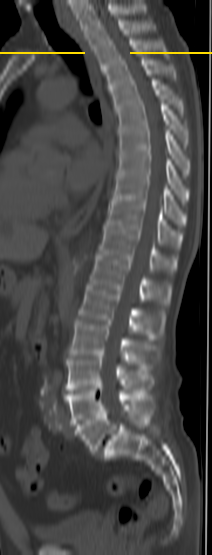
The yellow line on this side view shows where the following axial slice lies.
Level: T3.
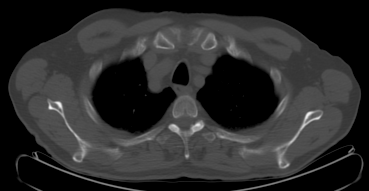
Transverse CT slice, bone window.
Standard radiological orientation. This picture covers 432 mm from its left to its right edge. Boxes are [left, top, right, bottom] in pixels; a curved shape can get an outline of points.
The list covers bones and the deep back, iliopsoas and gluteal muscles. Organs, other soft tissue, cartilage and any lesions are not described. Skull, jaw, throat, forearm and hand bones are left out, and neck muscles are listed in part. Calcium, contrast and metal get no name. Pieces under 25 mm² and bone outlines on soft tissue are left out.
[{"structure": "T3 vertebra", "location": "[172, 96, 197, 118] and outline 199,124 203,126 195,131 187,140 186,150 188,156 186,157 186,147 177,133 179,129 187,131 and [168, 125, 175, 132]"}, {"structure": "part of T4", "location": "[204, 133, 214, 140] and [157, 136, 165, 141] and [174, 125, 178, 132]"}, {"structure": "left 1st rib", "location": "[227, 43, 249, 60]"}, {"structure": "left 2nd rib", "location": "[271, 69, 280, 83]"}, {"structure": "left 3rd rib", "location": "[276, 97, 287, 116]"}, {"structure": "left 4th rib", "location": "outline 210,127 250,140 241,142 222,138 217,136"}, {"structure": "right 1st rib", "location": "[126, 39, 145, 56]"}, {"structure": "right 2nd rib", "location": "[90, 63, 100, 80]"}, {"structure": "right 3rd rib", "location": "[85, 99, 96, 122]"}, {"structure": "right 4th rib", "location": "outline 162,126 164,126 155,137 151,139 134,144 126,144 122,141 136,138"}, {"structure": "sternum", "location": "[191, 27, 204, 43] and [168, 27, 179, 40]"}, {"structure": "left clavicle", "location": "[200, 32, 218, 50]"}, {"structure": "right clavicle", "location": "[151, 32, 173, 48]"}, {"structure": "left scapula", "location": "outline 317,109 322,111 321,116 306,125 288,148 285,155 287,166 280,167 276,154 270,150 245,153 244,148 258,149 268,143 276,146 286,141 297,130 306,112"}, {"structure": "right scapula", "location": "outline 49,99 61,102 68,123 81,137 91,143 117,148 118,152 114,154 92,148 80,161 76,161 73,156 78,143 60,114 48,108"}, {"structure": "left deep back muscles", "location": "[190, 134, 217, 156]"}, {"structure": "right deep back muscles", "location": "[151, 134, 181, 158]"}]